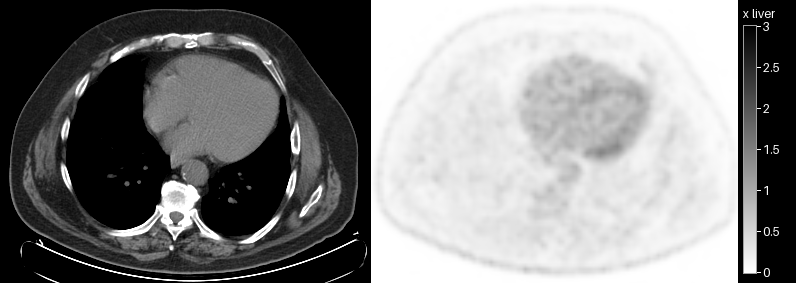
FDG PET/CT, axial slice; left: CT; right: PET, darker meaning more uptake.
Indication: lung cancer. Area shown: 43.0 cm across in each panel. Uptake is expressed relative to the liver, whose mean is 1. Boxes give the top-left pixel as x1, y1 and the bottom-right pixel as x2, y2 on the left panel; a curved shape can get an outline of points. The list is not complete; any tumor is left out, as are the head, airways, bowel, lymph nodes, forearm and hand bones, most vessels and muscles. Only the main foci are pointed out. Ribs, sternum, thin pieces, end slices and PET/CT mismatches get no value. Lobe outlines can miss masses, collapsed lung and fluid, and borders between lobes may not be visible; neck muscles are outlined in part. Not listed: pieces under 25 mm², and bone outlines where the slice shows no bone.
Chest.
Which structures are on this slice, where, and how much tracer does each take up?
[{"structure": "left lower lobe", "location": "x1=202 y1=156 x2=289 y2=234", "uptake": "mean uptake 0.3 times the liver's"}, {"structure": "right lower lobe", "location": "x1=68 y1=101 x2=169 y2=228", "uptake": "mean uptake 0.3 times the liver's"}, {"structure": "right middle lobe", "location": "x1=80 y1=56 x2=143 y2=113", "uptake": "mean uptake 0.2 times the liver's"}, {"structure": "left upper lobe", "location": "outline 282,100 287,116 289,155 247,158 276,131 282,113", "uptake": "mean uptake 0.2 times the liver's"}, {"structure": "myocardium", "location": "outline 248,78 261,80 274,90 278,104 275,121 264,140 250,153 234,160 219,159 212,153 212,149 235,150 258,132 269,111 267,95 258,87 244,86 232,90 211,106 190,113 189,108 220,84", "uptake": "mean uptake 1.0 times the liver's"}, {"structure": "left atrium", "location": "x1=164 y1=122 x2=211 y2=155", "uptake": "mean uptake 0.8 times the liver's"}, {"structure": "right atrium", "location": "x1=142 y1=76 x2=185 y2=133", "uptake": "mean uptake 0.7 times the liver's"}, {"structure": "left ventricle", "location": "x1=190 y1=87 x2=268 y2=150", "uptake": "mean uptake 0.8 times the liver's"}, {"structure": "right ventricle", "location": "x1=164 y1=55 x2=252 y2=108", "uptake": "mean uptake 0.7 times the liver's"}, {"structure": "aorta", "location": "x1=182 y1=160 x2=208 y2=184", "uptake": "mean uptake 0.7 times the liver's"}, {"structure": "left deep back muscles", "location": "x1=178 y1=234 x2=222 y2=254", "uptake": "mean uptake 0.3 times the liver's"}, {"structure": "right deep back muscles", "location": "x1=130 y1=230 x2=168 y2=250", "uptake": "mean uptake 0.3 times the liver's"}, {"structure": "left scapula", "location": "x1=300 y1=186 x2=322 y2=216"}, {"structure": "sternum", "location": "x1=185 y1=35 x2=198 y2=47"}, {"structure": "vertebrae (parts of two levels)", "location": "x1=161 y1=184 x2=193 y2=223 and x1=166 y1=224 x2=188 y2=238"}, {"structure": "right ribs", "location": "x1=75 y1=74 x2=88 y2=96 and x1=61 y1=119 x2=68 y2=140 and x1=61 y1=165 x2=71 y2=191 and outline 157,206 160,206 161,213 146,231 125,236 113,234 143,224 154,214"}, {"structure": "left ribs", "location": "x1=265 y1=61 x2=285 y2=90 and x1=290 y1=125 x2=299 y2=155 and x1=286 y1=171 x2=295 y2=197 and outline 194,209 198,218 206,227 215,233 218,238 215,239 204,235 192,218 191,213 and outline 275,217 278,217 276,222 259,238 248,243 240,242 254,235"}]